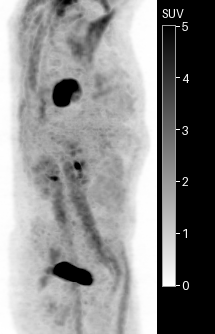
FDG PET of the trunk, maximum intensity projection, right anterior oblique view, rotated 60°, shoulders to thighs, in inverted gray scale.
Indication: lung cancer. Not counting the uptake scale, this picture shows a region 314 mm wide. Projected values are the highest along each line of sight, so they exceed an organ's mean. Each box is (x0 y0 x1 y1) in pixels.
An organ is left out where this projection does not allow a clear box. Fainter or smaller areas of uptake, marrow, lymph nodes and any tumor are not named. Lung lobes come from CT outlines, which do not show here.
| Structure | Location | Uptake |
|---|---|---|
| left kidney | (56 132 97 196) | peak above the display maximum of SUV 5 |
| right kidney | (27 147 71 208) | peak above the display maximum of SUV 5 |
| bladder | (41 257 100 288) | peak above the display maximum of SUV 5 |
An area of increased uptake lies in the chest, left of the midline, covering (51 77 82 108); peak above the display maximum of SUV 5. Focal uptake over the left paraspinal muscles, at (52 0 78 21): peak above the display maximum of SUV 5. Increased uptake in the left arm or shoulder covers (66 9 114 63) (SUV up to 4.5 here). A focus of increased uptake lies in the lower neck, left of the midline, at (98 0 110 13); SUV up to 3.7 here. There is a focus of increased uptake over the left paraspinal muscles (SUV up to 3.4 here), at (38 96 46 108). Focal uptake in the lower neck, right of the midline, at (24 0 41 12): SUV up to 3.2 here.